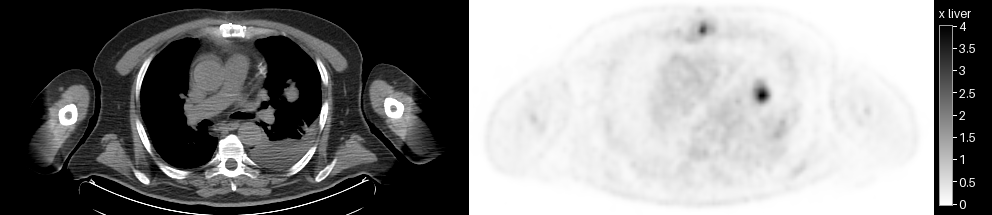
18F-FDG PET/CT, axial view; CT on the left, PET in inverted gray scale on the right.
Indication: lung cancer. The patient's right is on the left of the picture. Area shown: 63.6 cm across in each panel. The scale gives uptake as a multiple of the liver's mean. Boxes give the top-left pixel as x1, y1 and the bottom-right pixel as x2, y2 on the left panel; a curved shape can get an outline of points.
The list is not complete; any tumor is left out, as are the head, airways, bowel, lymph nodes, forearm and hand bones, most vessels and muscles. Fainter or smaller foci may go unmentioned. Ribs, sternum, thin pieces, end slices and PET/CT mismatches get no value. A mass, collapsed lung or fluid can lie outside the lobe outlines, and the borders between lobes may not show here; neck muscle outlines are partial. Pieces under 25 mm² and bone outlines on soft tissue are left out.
Thoracic level.
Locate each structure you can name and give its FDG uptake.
Anatomy and uptake:
Left lower lobe: x1=278 y1=113 x2=292 y2=127
Right lower lobe: x1=152 y1=125 x2=216 y2=168; mean uptake 0.3 times the liver's
Left upper lobe: x1=258 y1=36 x2=320 y2=117 and x1=277 y1=110 x2=282 y2=114; mean uptake 0.3 times the liver's
Right upper lobe: x1=141 y1=38 x2=197 y2=135; mean uptake 0.2 times the liver's
Aorta: x1=193 y1=61 x2=222 y2=89 and x1=238 y1=122 x2=262 y2=145; mean uptake 0.7 times the liver's
Pulmonary artery: outline 236,56 245,60 245,73 239,93 245,100 254,103 260,113 255,115 247,112 234,101 210,116 196,120 190,119 190,111 219,90 224,78 224,66 and x1=263 y1=111 x2=272 y2=120; mean uptake 0.7 times the liver's
Left deep back muscles: x1=236 y1=176 x2=263 y2=189; mean uptake 0.3 times the liver's
Right deep back muscles: x1=197 y1=175 x2=228 y2=189; mean uptake 0.4 times the liver's
Left humerus: x1=384 y1=98 x2=403 y2=118; mean uptake 0.3 times the liver's
Right humerus: x1=59 y1=104 x2=77 y2=124; mean uptake 0.4 times the liver's
Left scapula: x1=316 y1=162 x2=333 y2=180
Right scapula: x1=135 y1=171 x2=148 y2=183
Sternum: x1=219 y1=23 x2=245 y2=37
Vertebrae (parts of two levels): x1=229 y1=136 x2=240 y2=144 and x1=205 y1=137 x2=256 y2=177 and x1=232 y1=183 x2=235 y2=189
Right ribs: outline 148,58 150,58 136,94 136,84 139,73 143,64 and x1=137 y1=123 x2=150 y2=152 and x1=209 y1=154 x2=219 y2=164 and x1=161 y1=166 x2=188 y2=178
Left ribs: x1=317 y1=60 x2=327 y2=85 and x1=320 y1=103 x2=327 y2=128 and outline 314,147 314,151 308,161 299,170 289,174 290,169 and x1=243 y1=155 x2=255 y2=165
There is a focus of increased uptake in the left lung field, in or next to the left upper lobe (peak above 4 times the liver's mean, the top of the scale), at x1=284 y1=83 x2=300 y2=103. A focus of increased uptake lies in the sternum, at x1=231 y1=26 x2=237 y2=33; peak uptake 3.0 times the liver's mean. A focus of increased uptake lies in the chest, near the midline, next to the sternum, at x1=232 y1=22 x2=237 y2=24; peak uptake 1.8 times the liver's mean.